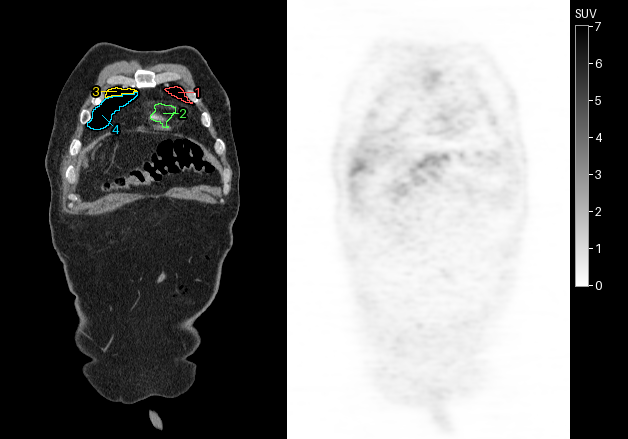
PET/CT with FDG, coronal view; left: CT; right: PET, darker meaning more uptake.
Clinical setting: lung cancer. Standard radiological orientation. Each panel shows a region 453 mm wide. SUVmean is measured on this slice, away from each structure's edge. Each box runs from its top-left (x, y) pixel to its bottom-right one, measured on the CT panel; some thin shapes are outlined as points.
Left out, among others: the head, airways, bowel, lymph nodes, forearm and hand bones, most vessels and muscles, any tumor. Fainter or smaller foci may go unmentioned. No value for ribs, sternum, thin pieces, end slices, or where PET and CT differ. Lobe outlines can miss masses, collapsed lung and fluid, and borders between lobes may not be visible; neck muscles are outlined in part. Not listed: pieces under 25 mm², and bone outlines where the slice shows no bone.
The plane lies in the front part of the trunk.
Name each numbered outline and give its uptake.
1: upper lobe of the left lung
2: right ventricle
3: upper lobe of the right lung
4: middle lobe of the right lung, mean SUV 0.4
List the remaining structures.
Liver: (84, 159) to (86, 166)
Sternum: (135, 69) to (155, 86)
Right ribs: (92, 91) to (100, 104) and (80, 111) to (89, 123) and (70, 139) to (79, 153) and (66, 165) to (72, 175)
Left ribs: (195, 94) to (196, 101) and (203, 112) to (208, 125) and (217, 139) to (222, 143)